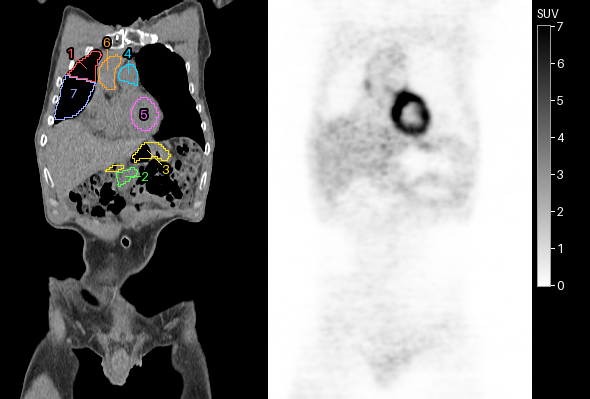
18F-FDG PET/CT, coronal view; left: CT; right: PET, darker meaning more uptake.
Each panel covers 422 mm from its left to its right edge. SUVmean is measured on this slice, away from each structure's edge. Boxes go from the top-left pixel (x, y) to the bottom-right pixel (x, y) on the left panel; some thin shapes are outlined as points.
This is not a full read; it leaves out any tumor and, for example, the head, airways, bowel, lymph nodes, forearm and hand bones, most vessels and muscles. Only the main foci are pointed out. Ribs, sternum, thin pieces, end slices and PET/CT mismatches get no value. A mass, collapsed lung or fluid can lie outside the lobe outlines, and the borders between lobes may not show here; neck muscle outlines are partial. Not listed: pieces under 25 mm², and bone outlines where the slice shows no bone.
The plane lies in the front part of the trunk.
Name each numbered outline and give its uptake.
1: right upper lobe, SUVmean about 0.3
2: pancreas
3: stomach, SUVmean about 1.1
4: pulmonary artery, SUVmean about 1.0
5: left ventricle, SUVmean about 3.6
6: aorta, SUVmean about 1.2
7: right middle lobe, SUVmean about 0.3
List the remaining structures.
Liver: (46, 120) to (142, 198); SUVmean about 1.8
Left lower lobe: outline (183, 129) (201, 131) (203, 149) (195, 139) (189, 136) (169, 136) (168, 138) (155, 139) (155, 137) (167, 137)
Right lower lobe: (54, 120) to (59, 123)
Left upper lobe: (136, 43) to (201, 136); SUVmean about 0.3
Myocardium: (122, 92) to (163, 136); over SUV 7, where the scale ends
Right atrium: (86, 86) to (108, 130); SUVmean about 1.1
Right ventricle: (106, 81) to (136, 136); SUVmean about 1.8
Right iliopsoas: (57, 317) to (62, 321)
Sternum: (110, 30) to (142, 50)
Right ribs: (86, 47) to (90, 53) and (69, 62) to (73, 68) and (57, 77) to (61, 85) and (53, 96) to (57, 102) and (48, 116) to (52, 125) and (41, 135) to (46, 145) and (45, 169) to (52, 184)
Left ribs: (152, 36) to (156, 42) and (166, 45) to (170, 50) and (185, 64) to (188, 72) and (190, 84) to (192, 93) and (196, 105) to (200, 111) and (201, 122) to (204, 130) and (204, 144) to (208, 154) and (199, 172) to (205, 186)